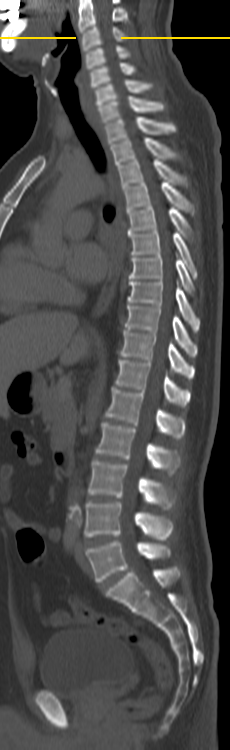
The yellow line on this side view shows where the following axial slice lies.
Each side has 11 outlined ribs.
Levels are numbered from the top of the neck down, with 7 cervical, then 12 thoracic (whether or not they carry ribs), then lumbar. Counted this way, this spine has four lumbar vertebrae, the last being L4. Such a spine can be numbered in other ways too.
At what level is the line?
Level: C3.
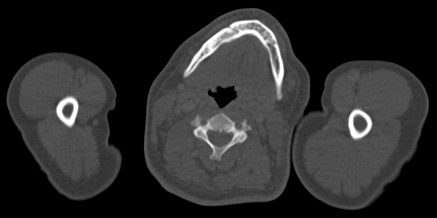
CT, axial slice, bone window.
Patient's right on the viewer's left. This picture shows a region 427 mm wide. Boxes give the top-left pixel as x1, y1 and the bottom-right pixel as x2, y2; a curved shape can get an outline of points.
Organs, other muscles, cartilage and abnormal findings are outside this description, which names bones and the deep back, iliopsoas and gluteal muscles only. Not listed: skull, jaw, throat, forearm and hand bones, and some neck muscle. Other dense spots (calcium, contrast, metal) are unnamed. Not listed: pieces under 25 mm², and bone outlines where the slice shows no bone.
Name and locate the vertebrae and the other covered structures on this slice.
C3 vertebra at outline 218,113 228,116 238,130 243,128 241,122 244,119 251,127 245,132 245,140 232,144 218,160 210,158 212,147 193,134 196,127 190,123 198,115 200,124 205,125 207,119. Left humerus: x1=348 y1=108 x2=372 y2=140. Right humerus at x1=56 y1=95 x2=78 y2=127.